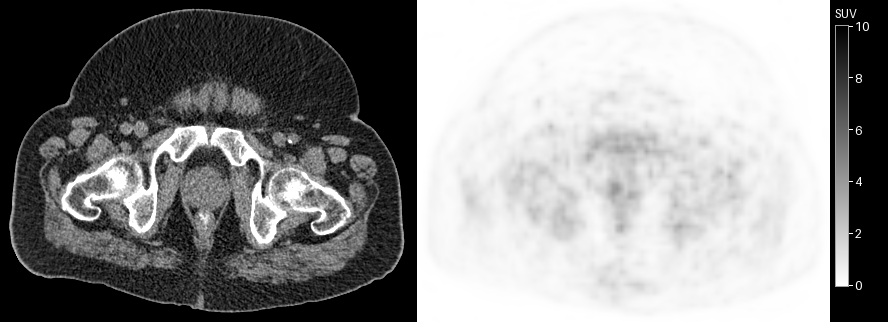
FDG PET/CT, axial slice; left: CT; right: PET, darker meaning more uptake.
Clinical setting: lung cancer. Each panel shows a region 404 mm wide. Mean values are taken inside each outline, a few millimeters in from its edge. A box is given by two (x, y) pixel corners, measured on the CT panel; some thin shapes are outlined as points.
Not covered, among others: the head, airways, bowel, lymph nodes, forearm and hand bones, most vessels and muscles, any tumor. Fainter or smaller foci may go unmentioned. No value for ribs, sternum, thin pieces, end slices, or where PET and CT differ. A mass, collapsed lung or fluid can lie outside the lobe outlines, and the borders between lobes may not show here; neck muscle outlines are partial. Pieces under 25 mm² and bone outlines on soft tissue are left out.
Pelvis.
The left femoral artery is at (287, 134)-(299, 143). Right femoral artery at (120, 123)-(131, 134). Left femoral vein: (272, 132)-(286, 147). Right femoral vein: (133, 121)-(148, 136). Left gluteus maximus, (226, 226)-(363, 282), SUVmean 0.6. Right gluteus maximus, (49, 217)-(177, 268), SUVmean 0.5. Left iliopsoas, (301, 148)-(328, 182), SUVmean 1.3. The right iliopsoas is at (87, 135)-(112, 159), SUVmean 0.7. Left acetabulum and ischium, (250, 181)-(285, 245), SUVmean 1.8. The left pubic bone is at (210, 128)-(266, 174), SUVmean 2.2. Right acetabulum, ischium and pubic bone outline (187, 126) (203, 128) (206, 142) (180, 162) (165, 151) (157, 155) (154, 161) (156, 213) (148, 230) (138, 233) (129, 224) (129, 209) (124, 198) (140, 188) (149, 187) (153, 152) (174, 134) (175, 129): SUVmean 2.0. Left femur (268, 167)-(350, 234): SUVmean 1.1. The right femur is at (61, 156)-(142, 220), SUVmean 1.3.